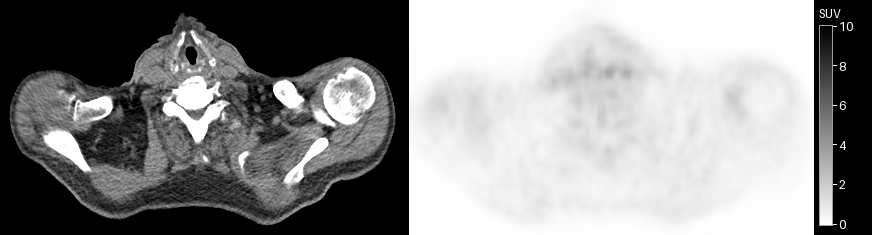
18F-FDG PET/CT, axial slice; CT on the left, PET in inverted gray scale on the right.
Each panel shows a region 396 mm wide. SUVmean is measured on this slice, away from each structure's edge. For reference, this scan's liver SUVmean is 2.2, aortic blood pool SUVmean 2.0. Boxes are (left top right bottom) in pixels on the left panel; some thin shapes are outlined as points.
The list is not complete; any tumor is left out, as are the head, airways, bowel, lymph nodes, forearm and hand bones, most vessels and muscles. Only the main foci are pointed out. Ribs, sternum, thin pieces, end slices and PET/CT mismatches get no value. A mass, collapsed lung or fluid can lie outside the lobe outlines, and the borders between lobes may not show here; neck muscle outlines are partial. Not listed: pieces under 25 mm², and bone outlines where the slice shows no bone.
Lower neck.
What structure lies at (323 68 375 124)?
Left humerus, SUVmean about 0.8.
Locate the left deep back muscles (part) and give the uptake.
At (206 127 233 161); SUVmean about 1.1.
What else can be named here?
Right clavicle: (74 96 112 121); SUVmean about 0.9
Right scapula: (43 91 89 171); SUVmean about 0.9
Right deep back muscles (part): (162 124 190 163); SUVmean about 1.3
Left scapula: outline 319,138 327,139 326,147 304,165 302,175 296,182 287,185 284,182 286,175 and (294 102 334 126) and (241 139 294 166); SUVmean about 0.8
Vertebrae (parts of three levels): (174 76 222 108) and outline 217,101 228,103 208,121 199,141 195,141 188,125 178,114 163,111 166,102 173,102 189,118 199,121 209,105 and (232 121 238 126); SUVmean about 1.8
Left clavicle: (273 80 306 109); SUVmean about 0.7